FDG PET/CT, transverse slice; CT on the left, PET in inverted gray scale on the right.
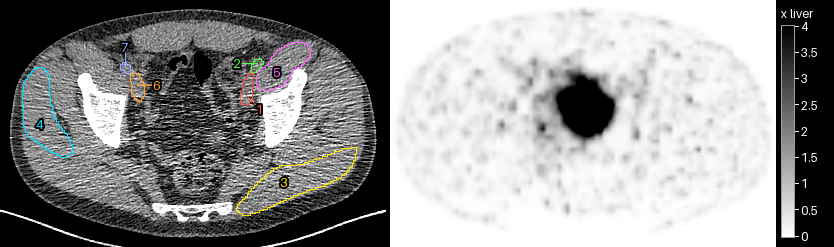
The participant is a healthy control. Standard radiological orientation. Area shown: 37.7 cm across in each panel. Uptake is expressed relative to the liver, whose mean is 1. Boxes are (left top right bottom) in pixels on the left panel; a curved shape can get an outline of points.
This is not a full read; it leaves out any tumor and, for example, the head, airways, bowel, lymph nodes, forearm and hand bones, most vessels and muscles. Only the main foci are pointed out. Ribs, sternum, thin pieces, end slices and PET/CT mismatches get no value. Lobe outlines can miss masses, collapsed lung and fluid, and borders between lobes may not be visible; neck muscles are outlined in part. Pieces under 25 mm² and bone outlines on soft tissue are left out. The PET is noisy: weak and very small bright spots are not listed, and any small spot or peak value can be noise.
Pelvis.
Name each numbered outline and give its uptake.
1: left external iliac vein
2: left external iliac artery
3: left gluteus maximus, about 0.2 x liver
4: right gluteus medius, about 0.3 x liver
5: left iliopsoas muscle, about 0.3 x liver
6: right external iliac vein, about 1.1 x liver
7: right external iliac artery
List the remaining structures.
Right gluteus maximus: outline 27,138 60,158 123,174 143,196 149,213 134,212 85,197 42,177 28,158; about 0.2 x liver
Left gluteus medius: (291 62 361 157); about 0.3 x liver
Left gluteus minimus: (297 68 324 138); about 0.2 x liver
Right gluteus minimus: (54 68 95 141); about 0.3 x liver
Right iliopsoas muscle: (74 45 127 92); about 0.2 x liver
Left iliac bone: (260 68 306 147); about 0.4 x liver
Right iliac bone: (77 73 126 147); about 0.5 x liver
Sacrum: (153 202 230 221)
There is also increased uptake at (162 70 225 142) (peak above the display maximum of 4 x liver).